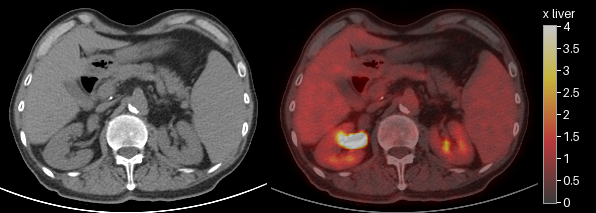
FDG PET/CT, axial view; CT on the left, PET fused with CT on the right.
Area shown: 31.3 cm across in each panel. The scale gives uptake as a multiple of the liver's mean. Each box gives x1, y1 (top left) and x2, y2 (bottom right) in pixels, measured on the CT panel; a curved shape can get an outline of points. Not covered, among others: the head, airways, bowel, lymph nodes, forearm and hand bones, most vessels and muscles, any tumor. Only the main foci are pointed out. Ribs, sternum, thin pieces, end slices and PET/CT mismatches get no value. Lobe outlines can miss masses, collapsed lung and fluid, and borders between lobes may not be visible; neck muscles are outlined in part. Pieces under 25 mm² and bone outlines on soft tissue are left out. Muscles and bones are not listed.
Abdomen.
Structures:
- Left adrenal gland: x1=153 y1=96 x2=167 y2=103
- Gallbladder: x1=64 y1=81 x2=82 y2=98
- Left kidney: x1=159 y1=120 x2=202 y2=163; mean uptake 1.2 times the liver's
- Right kidney: x1=43 y1=123 x2=92 y2=169; mean uptake 1.4 times the liver's
- Liver: x1=23 y1=27 x2=127 y2=144; here 1.0 times the whole liver's mean
- Pancreas: outline 145,63 151,65 153,73 159,67 167,68 187,88 187,96 179,98 170,93 160,82 156,84 154,77 130,76 116,81 113,86 102,85 113,76 120,65; mean uptake 0.6 times the liver's
- Spleen: x1=191 y1=51 x2=242 y2=162; mean uptake 0.8 times the liver's
- Stomach: x1=88 y1=40 x2=172 y2=76; mean uptake 0.7 times the liver's
- Aorta: x1=127 y1=94 x2=147 y2=112; mean uptake 0.8 times the liver's
- Inferior vena cava: x1=96 y1=103 x2=110 y2=111
- Portal and splenic vein: x1=100 y1=86 x2=113 y2=95 and x1=156 y1=83 x2=164 y2=94
Increased uptake in or close to the left kidney lies at x1=172 y1=140 x2=178 y2=151; peak uptake 2.8 times the liver's mean. Increased uptake in or close to the right kidney lies at x1=64 y1=131 x2=96 y2=149; peak above 4 times the liver's mean, the top of the scale.